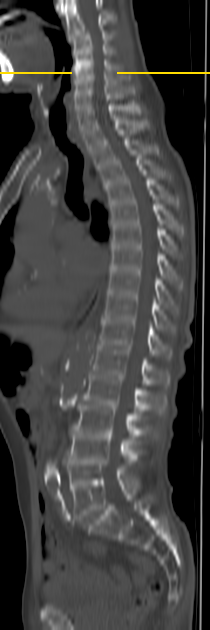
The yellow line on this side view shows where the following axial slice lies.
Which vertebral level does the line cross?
The line runs through the body of C5.
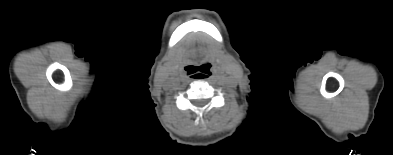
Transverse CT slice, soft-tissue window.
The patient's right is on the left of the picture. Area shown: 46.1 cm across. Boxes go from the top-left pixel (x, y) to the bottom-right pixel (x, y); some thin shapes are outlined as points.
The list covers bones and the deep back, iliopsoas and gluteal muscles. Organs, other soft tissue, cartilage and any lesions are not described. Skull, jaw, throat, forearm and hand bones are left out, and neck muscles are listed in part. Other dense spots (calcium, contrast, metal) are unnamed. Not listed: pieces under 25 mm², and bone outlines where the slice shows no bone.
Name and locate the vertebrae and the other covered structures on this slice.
Anatomy:
C5 vertebra: outline (195, 83) (206, 83) (224, 93) (220, 95) (223, 104) (204, 109) (198, 122) (195, 121) (199, 115) (197, 113) (190, 108) (178, 107) (176, 102) (189, 103) (197, 108) (209, 105) (213, 99) (210, 96) (190, 98) (186, 92) (178, 96) (178, 92) (187, 91) (190, 84)
Part of C6: (177, 97) to (188, 102)
Left humerus: (321, 72) to (343, 97)
Right humerus: (47, 63) to (71, 90)